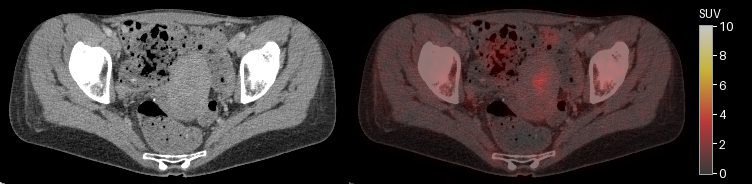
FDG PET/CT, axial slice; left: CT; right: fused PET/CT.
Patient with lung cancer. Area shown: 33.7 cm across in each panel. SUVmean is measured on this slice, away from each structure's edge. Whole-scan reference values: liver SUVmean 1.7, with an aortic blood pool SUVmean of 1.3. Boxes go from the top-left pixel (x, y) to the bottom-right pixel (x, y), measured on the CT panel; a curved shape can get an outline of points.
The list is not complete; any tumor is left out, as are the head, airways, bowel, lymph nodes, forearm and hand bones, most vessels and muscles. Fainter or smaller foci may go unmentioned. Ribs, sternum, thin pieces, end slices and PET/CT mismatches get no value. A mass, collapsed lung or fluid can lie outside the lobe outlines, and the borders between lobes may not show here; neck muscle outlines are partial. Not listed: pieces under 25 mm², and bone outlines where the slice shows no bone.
Pelvic level.
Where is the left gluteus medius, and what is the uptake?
Outline (303, 38) (313, 41) (318, 50) (318, 71) (312, 91) (292, 102) (265, 108) (262, 106) (265, 101) (278, 97) (296, 79) (302, 65) (297, 41); SUVmean 0.7.
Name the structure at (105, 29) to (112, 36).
Right external iliac or femoral artery.
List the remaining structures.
Right gluteus minimus: outline (56, 35) (59, 38) (59, 54) (81, 93) (63, 83) (54, 68) (49, 49); SUVmean 0.8
Left gluteus maximus: outline (310, 94) (306, 113) (298, 122) (267, 129) (229, 150) (217, 151) (220, 140) (250, 118); SUVmean 0.6
Right ilium and acetabulum: (69, 41) to (110, 102); SUVmean 1.2
Sacrum: (143, 151) to (205, 168)
Right gluteus maximus: outline (36, 86) (46, 94) (82, 107) (124, 130) (141, 159) (130, 156) (104, 137) (48, 119) (37, 99); SUVmean 0.5
Left external iliac or femoral vein: (228, 37) to (239, 51)
Left iliopsoas: (242, 20) to (287, 49); SUVmean 0.7
Right external iliac or femoral vein: (111, 35) to (121, 49)
Right iliopsoas: (68, 18) to (110, 48); SUVmean 0.7
Right gluteus medius: (28, 32) to (61, 96); SUVmean 0.7
Left external iliac or femoral artery: (239, 32) to (245, 39)
Left ilium and acetabulum: (240, 41) to (279, 103); SUVmean 1.4
Left gluteus minimus: outline (293, 40) (296, 40) (298, 60) (292, 76) (278, 93) (263, 99) (282, 69); SUVmean 0.8